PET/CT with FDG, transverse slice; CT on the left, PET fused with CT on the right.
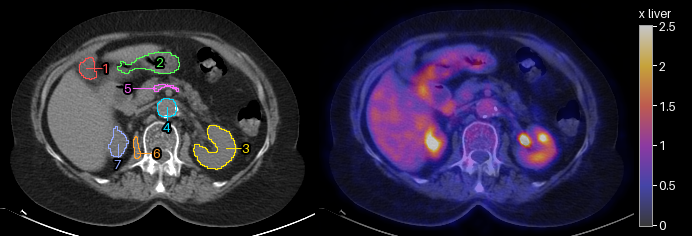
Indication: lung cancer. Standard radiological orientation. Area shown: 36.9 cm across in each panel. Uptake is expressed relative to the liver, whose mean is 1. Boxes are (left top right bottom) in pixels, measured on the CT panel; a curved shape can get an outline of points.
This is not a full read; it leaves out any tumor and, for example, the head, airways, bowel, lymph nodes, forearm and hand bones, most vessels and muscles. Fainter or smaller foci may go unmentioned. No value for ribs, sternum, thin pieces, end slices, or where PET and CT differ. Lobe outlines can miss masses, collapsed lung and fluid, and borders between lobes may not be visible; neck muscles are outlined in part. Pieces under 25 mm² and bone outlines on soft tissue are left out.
The slice passes through the abdomen.
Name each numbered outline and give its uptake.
1: gallbladder
2: stomach, mean uptake 1.0 times the liver's
3: left kidney, mean uptake 1.4 times the liver's
4: aorta, mean uptake 1.0 times the liver's
5: portal and splenic vein
6: right psoas
7: right kidney
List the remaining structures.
Liver: (47 69 114 170) and (103 43 160 63); mean uptake on this slice 1.0 times the whole liver's mean
Pancreas: outline 170,78 183,80 196,90 207,111 199,114 194,110 188,99 183,96 184,87 168,84 and (134 78 158 104); mean uptake 0.6 times the liver's
Inferior vena cava: (136 106 147 112)
Left deep back muscles: (167 171 210 201); mean uptake 0.4 times the liver's
Right deep back muscles: (107 173 153 199); mean uptake 0.4 times the liver's
Left psoas: (181 136 188 157)
Vertebrae (parts of two levels): (130 122 182 175) and (150 167 155 172) and (164 167 172 174) and (156 183 163 191); mean uptake 0.8 times the liver's
Right ribs: (48 147 60 160) and (95 179 107 183)
Left ribs: (258 143 268 156) and (213 182 225 186)
Increased uptake in or close to the left kidney lies at (200 134 210 145) and (220 134 228 141); brightest of these: peak above 2.5 times the liver's mean, the top of the scale. On PET there is increased uptake at (107 131 120 151), in or next to the right kidney (peak above 2.5 times the liver's mean, the top of the scale).